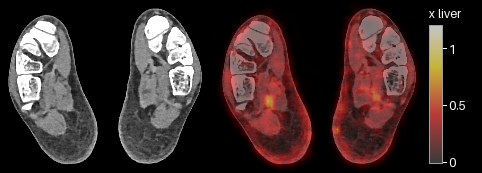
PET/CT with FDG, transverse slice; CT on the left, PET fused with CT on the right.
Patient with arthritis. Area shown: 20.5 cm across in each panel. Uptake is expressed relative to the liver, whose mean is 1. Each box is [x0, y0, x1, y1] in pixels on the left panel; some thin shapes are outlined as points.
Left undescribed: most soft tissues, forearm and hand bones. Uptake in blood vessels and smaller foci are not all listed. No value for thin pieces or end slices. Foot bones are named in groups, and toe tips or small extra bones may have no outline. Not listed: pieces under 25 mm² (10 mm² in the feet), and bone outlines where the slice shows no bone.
The slice passes through the ankles or feet.
On this slice:
- Left metatarsal bones: [146, 13, 185, 43]; mean uptake 0.1 times the liver's
- Right metatarsal bones: [36, 21, 54, 34] and [22, 32, 30, 41]
- Left tarsal bones: [149, 35, 193, 95]; mean uptake 0.1 times the liver's
- Right tarsal bones: [16, 27, 58, 109]; mean uptake 0.1 times the liver's